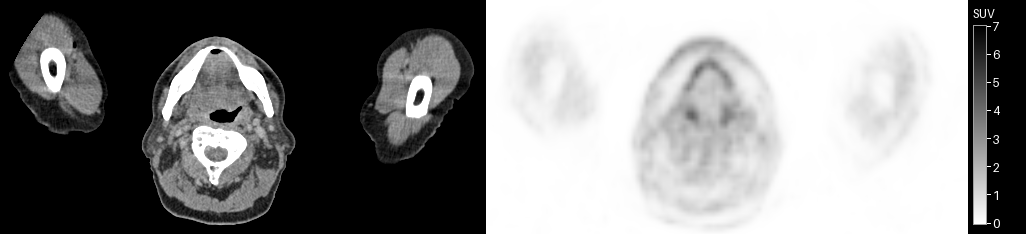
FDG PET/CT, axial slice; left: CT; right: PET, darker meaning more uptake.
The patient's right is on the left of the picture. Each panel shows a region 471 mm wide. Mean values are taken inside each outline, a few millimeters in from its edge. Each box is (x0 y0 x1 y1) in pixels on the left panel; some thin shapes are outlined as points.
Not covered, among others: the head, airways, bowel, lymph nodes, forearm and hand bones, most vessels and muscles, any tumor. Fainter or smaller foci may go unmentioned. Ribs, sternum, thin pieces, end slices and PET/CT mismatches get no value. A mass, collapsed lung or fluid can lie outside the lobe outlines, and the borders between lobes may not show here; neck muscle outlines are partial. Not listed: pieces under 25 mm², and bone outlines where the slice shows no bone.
Level of the upper cervical spine.
On this slice:
Left humerus: (406 73 431 117); SUVmean 1.0
Right humerus: (40 46 64 91); SUVmean 0.9
Cervical vertebra: (192 126 245 184); SUVmean 1.7
A focus of increased uptake lies at the level of the upper neck, right of the midline, in front of the spine, at (199 107 212 123); peak SUV 4.2 in this picture. Focal uptake at the level of the upper neck, over 4 cm in front of the spine, near the midline, at (200 60 232 90): peak SUV 4.1 in this picture. There is a focus of increased uptake at the level of the upper neck, left of the midline, in front of the spine (peak SUV 3.5 in this picture), at (234 107 248 125). There is a focus of increased uptake at the level of the upper neck, over 4 cm in front of the spine (peak SUV 3.4 in this picture), at (234 71 244 85).